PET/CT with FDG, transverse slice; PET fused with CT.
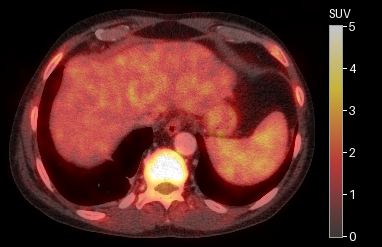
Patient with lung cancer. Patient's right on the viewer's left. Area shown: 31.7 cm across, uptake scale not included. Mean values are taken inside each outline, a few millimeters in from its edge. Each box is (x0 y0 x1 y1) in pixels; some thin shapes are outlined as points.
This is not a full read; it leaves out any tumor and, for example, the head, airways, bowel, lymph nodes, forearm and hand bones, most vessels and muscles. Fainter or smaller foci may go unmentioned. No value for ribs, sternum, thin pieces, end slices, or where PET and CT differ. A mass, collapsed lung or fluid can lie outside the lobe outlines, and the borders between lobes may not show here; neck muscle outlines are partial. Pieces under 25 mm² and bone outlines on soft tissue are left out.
Level of the lung bases and upper abdomen.
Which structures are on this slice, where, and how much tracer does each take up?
Liver (52 41 229 162): mean SUV 1.9. Lower lobe of the left lung outline 197,135 202,137 212,168 223,180 235,186 256,185 271,177 281,167 292,146 293,151 285,173 265,194 248,204 223,204 201,190 197,179 201,157: mean SUV 0.6. The lower lobe of the right lung is at outline 60,68 62,77 51,101 48,130 55,151 67,163 80,168 102,165 112,159 113,152 130,132 151,129 151,142 140,154 139,164 129,177 125,193 105,204 83,205 67,199 55,187 44,167 38,145 38,112 47,80, mean SUV 0.4. Spleen (207 112 286 182): mean SUV 2.4. The stomach with its contents is at (206 101 236 133), mean SUV 2.1. Aorta (173 132 196 156): mean SUV 1.6. The IVC is at (135 111 162 127). Left paraspinal muscles (172 205 225 228): mean SUV 0.8. Right paraspinal muscles, (109 205 162 227), mean SUV 0.9. Vertebra (137 149 186 208) and (187 197 192 207): mean SUV 4.9. Right ribs: (44 54 60 79) and (32 108 37 130) and (36 160 52 191) and (121 194 134 207) and (78 211 103 219). Left ribs at (277 48 288 65) and (297 88 303 105) and (294 135 300 157) and (250 189 276 208) and (204 200 223 211).